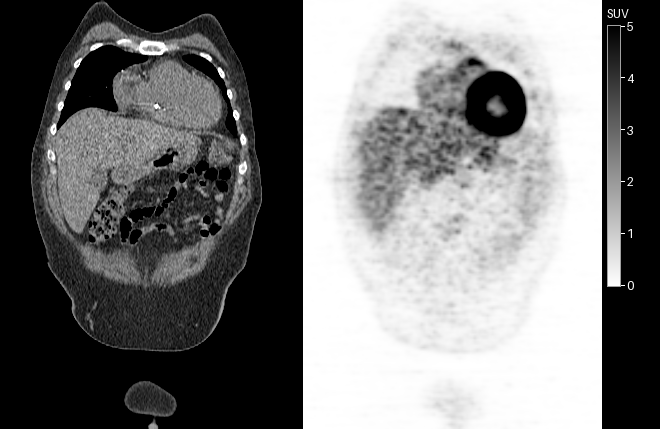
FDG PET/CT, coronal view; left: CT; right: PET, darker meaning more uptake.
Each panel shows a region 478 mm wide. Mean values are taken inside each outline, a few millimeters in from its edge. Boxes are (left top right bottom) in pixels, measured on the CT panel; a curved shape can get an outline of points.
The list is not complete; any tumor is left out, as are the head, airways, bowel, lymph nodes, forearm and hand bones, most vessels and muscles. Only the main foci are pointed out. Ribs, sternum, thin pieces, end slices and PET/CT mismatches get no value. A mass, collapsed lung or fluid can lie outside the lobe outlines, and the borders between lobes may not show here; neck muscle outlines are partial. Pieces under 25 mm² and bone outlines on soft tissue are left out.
The plane lies in the front part of the trunk.
[{"structure": "gallbladder", "location": "(88 167 106 190)", "uptake": "mean SUV 2.0, below the liver"}, {"structure": "liver", "location": "(54 109 198 233)", "uptake": "mean SUV 2.6"}, {"structure": "middle lobe of the right lung", "location": "(59 67 119 123)", "uptake": "mean SUV 0.5, well below the liver"}, {"structure": "upper lobe of the left lung", "location": "outline 190,54 205,58 216,69 225,86 231,115 235,122 235,134 226,126 229,107 220,86 205,72 185,61 183,56 189,56", "uptake": "mean SUV 0.5, well below the liver"}, {"structure": "upper lobe of the right lung", "location": "(76 45 146 72)", "uptake": "mean SUV 0.5, well below the liver"}, {"structure": "stomach with its contents", "location": "(115 141 197 181)", "uptake": "mean SUV 2.6, similar to the liver"}, {"structure": "heart muscle", "location": "(171 77 221 128)", "uptake": "above the display maximum of SUV 5"}, {"structure": "right atrium", "location": "(112 71 136 110)", "uptake": "mean SUV 2.2, below the liver"}, {"structure": "left ventricle", "location": "(183 84 214 123)", "uptake": "above the display maximum of SUV 5"}, {"structure": "right ventricle", "location": "(136 60 191 126)", "uptake": "mean SUV 3.8, above the liver"}, {"structure": "sternum", "location": "(139 41 165 53)"}, {"structure": "right ribs", "location": "(116 41 119 44) and (90 43 100 50) and (74 58 80 66) and (65 81 69 89) and (58 101 62 110) and (51 124 55 132) and (48 150 53 158)"}, {"structure": "left ribs", "location": "(201 54 212 61) and (218 67 223 78) and (227 90 231 98) and (234 111 238 119) and (240 133 245 143) and (239 161 246 171)"}]